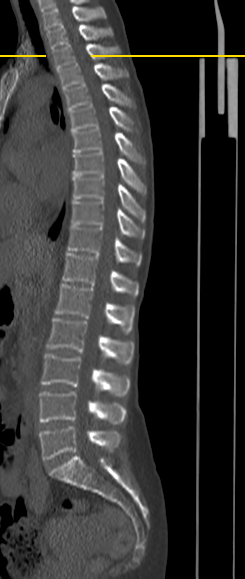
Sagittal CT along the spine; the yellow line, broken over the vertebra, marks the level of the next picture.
Level: T3.
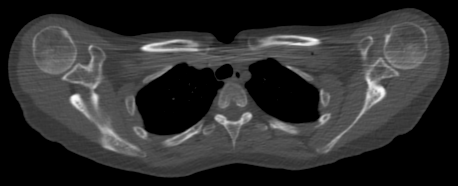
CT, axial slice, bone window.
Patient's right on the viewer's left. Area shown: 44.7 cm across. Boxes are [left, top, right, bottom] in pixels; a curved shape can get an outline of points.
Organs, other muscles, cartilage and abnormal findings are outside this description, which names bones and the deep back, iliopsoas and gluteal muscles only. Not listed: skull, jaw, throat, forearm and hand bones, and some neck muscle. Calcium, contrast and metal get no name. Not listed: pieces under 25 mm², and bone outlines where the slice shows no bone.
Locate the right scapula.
Outline 90,45 103,54 102,79 93,90 99,96 99,107 106,118 109,116 112,127 138,146 139,152 135,155 105,147 98,140 95,125 68,100 83,88 61,77 76,62 89,62.
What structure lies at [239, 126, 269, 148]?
Left deep back muscles.
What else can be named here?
Right humerus: [32, 26, 76, 74]
Left 2nd rib: [320, 89, 330, 105]
Right 2nd rib: [125, 95, 133, 114]
Left scapula: outline 367,36 372,38 367,58 382,56 399,74 385,78 382,84 386,96 330,149 321,151 352,122 362,107 367,83 362,74 364,61 360,43
Left 1st rib: [286, 66, 312, 80]
Part of T4: [203, 124, 215, 134] and [254, 123, 267, 129]
Left 4th rib: [269, 121, 299, 134]
Right deep back muscles: [200, 127, 229, 151]
Left humerus: [382, 23, 426, 69]
Right 3rd rib: [133, 126, 145, 138]
Left clavicle: [250, 35, 320, 51]
Right 1st rib: [143, 66, 172, 81]
T3 vertebra: [217, 84, 247, 108] and outline 250,113 252,117 239,127 233,143 228,130 214,118 238,121 242,116
Left 3rd rib: [316, 113, 330, 126]
Right 4th rib: outline 199,123 202,123 201,129 181,143 172,146 162,145 162,141 165,139 179,135
Right clavicle: [140, 39, 208, 55]